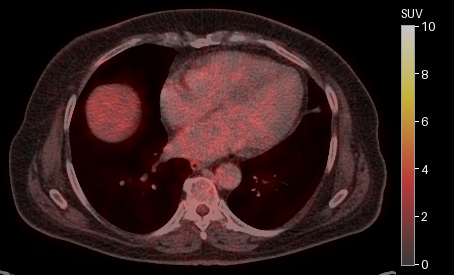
PET/CT with FDG, transverse slice; fused image.
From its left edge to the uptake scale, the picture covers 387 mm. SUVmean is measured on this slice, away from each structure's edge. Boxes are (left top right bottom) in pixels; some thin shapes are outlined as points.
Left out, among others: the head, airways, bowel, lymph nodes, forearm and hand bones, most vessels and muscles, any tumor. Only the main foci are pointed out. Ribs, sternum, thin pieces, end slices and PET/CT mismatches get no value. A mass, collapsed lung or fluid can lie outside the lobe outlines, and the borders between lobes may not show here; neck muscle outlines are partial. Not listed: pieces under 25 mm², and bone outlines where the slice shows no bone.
Lower chest and upper abdomen.
| Structure | Location | Uptake |
|---|---|---|
| liver | (87 86 137 139) | mean SUV 2.4 |
| lower lobe of the left lung | (229 112 331 228) | mean SUV 0.6 |
| lower lobe of the right lung | (70 92 189 233) | mean SUV 0.6 |
| middle lobe of the right lung | (84 44 174 117) | mean SUV 0.4 |
| upper lobe of the left lung | (309 81 329 113) | - |
| heart muscle | outline 276,64 297,70 303,81 305,97 300,113 280,142 271,148 247,149 245,141 268,137 289,116 298,91 295,77 289,73 272,74 261,80 243,99 224,103 218,108 215,101 245,77 | mean SUV 1.2 |
| left atrium | (172 114 243 160) | mean SUV 2.0 |
| right atrium | (159 72 212 126) | mean SUV 1.7 |
| left ventricle | (218 74 297 142) | mean SUV 1.7 |
| right ventricle | (189 50 275 102) | mean SUV 1.7 |
| aorta | (216 163 241 189) | mean SUV 1.8 |
| left paraspinal muscles | (209 223 244 245) | mean SUV 0.8 |
| right paraspinal muscles | (164 224 198 245) | mean SUV 1.1 |
| left scapula | (330 190 346 206) | - |
| right scapula | (50 190 65 206) | - |
| sternum | (190 37 212 46) | - |
| vertebrae (parts of two levels) | (183 177 221 219) and (196 222 209 230) | mean SUV 1.9 |
| right ribs | (95 46 126 66) and (64 97 75 129) and outline 67,161 74,170 87,205 101,222 88,210 76,194 72,181 68,176 and outline 183,201 186,204 186,209 173,229 160,235 150,236 170,220 | - |
| left ribs | (264 41 309 68) and (326 87 337 113) and (326 137 335 173) and outline 221,201 247,226 258,231 278,231 277,233 265,236 234,229 219,208 | - |